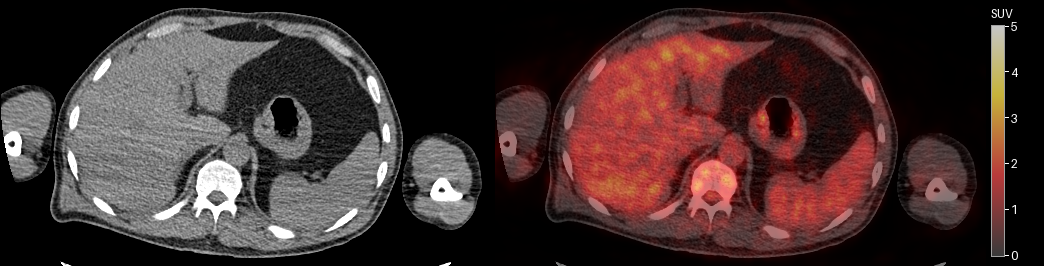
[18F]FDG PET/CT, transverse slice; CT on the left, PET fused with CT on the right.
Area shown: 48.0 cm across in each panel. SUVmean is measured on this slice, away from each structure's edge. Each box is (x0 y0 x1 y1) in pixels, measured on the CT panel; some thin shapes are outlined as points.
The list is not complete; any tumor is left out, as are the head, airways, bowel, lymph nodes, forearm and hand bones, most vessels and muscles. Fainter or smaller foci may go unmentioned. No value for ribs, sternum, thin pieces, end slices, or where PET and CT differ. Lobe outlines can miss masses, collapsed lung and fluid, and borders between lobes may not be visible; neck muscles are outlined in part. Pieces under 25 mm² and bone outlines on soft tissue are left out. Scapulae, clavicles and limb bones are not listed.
The slice passes through the abdomen.
Outlined structures:
Right adrenal gland: (177 153 193 178)
Liver: (75 31 273 210); SUVmean 1.7
Spleen: (269 131 379 229); SUVmean 1.6, similar to the liver
Stomach: (254 94 311 158); SUVmean 0.9, below the liver
Aorta: (223 134 250 164); SUVmean 1.4, below the liver
Inferior vena cava: (181 137 210 152); SUVmean 1.4, below the liver
Portal and splenic vein: (180 77 191 110)
Left deep back muscles: (220 214 271 246); SUVmean 0.5
Right deep back muscles: (158 211 211 235); SUVmean 0.7
Vertebra: (193 161 240 220); SUVmean 2.0
Right ribs: (94 59 110 78) and (71 106 79 127) and (67 151 77 178) and (94 197 113 213) and (154 201 185 218)
Left ribs: (366 76 379 101) and (383 123 388 141) and (378 162 387 186) and (328 210 356 230) and (271 227 293 236)